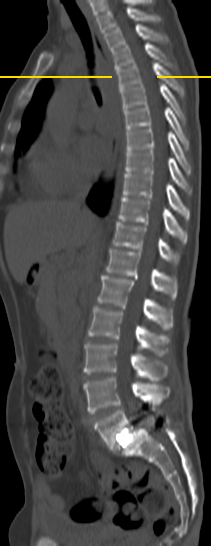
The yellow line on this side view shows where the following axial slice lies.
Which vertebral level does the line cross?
The slice is at T4.
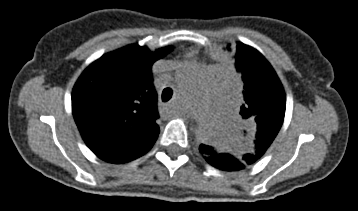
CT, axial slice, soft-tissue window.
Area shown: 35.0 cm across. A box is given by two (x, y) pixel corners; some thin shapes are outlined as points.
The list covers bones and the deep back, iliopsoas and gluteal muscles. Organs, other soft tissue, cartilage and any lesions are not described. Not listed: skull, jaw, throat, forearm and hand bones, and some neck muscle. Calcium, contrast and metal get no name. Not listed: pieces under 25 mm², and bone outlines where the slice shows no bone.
Labeled structures:
T4 vertebra: (160, 119)-(186, 145) and (156, 154)-(187, 175)
Left 2nd rib: (238, 35)-(256, 47)
Left 3rd rib: (284, 96)-(292, 130)
Left 4th rib: (250, 157)-(269, 173)
Left 5th rib: (205, 167)-(218, 175)
Right 2nd rib: (85, 49)-(102, 64)
Right 3rd rib: (65, 93)-(70, 113)
Right 4th rib: (79, 145)-(96, 162)
Sternum: (158, 30)-(204, 45)
Left scapula: outline (301, 134) (310, 134) (313, 137) (302, 143) (295, 158) (266, 182) (264, 191) (253, 193) (252, 190) (256, 185) (272, 175) (293, 156)
Right scapula: outline (42, 116) (54, 118) (55, 135) (59, 144) (74, 163) (93, 177) (94, 183) (76, 178) (75, 166) (55, 143) (52, 129) (41, 120)
Left deep back muscles: (176, 165)-(204, 184)
Right deep back muscles: (137, 162)-(167, 181)